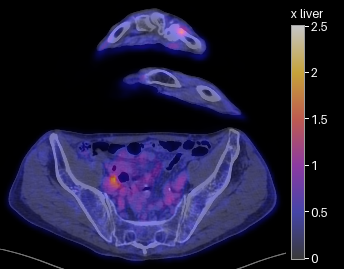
[18F]FDG PET/CT, axial slice; fused image.
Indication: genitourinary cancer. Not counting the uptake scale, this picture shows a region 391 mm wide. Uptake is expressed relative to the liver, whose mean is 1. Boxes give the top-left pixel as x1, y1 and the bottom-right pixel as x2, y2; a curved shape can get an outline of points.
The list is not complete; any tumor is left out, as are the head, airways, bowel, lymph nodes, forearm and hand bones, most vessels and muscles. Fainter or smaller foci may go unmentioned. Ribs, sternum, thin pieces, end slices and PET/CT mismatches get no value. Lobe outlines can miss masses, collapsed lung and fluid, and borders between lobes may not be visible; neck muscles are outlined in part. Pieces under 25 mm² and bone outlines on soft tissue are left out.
Pelvis.
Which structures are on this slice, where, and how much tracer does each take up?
| Structure | Location | Uptake |
|---|---|---|
| left iliac artery | x1=179 y1=170 x2=185 y2=177 | - |
| right iliac artery | x1=103 y1=176 x2=109 y2=185 | - |
| left iliac vein | x1=172 y1=176 x2=185 y2=189 | - |
| right iliac vein | x1=108 y1=181 x2=117 y2=190 | - |
| left deep back muscles | x1=154 y1=247 x2=167 y2=253 | - |
| right deep back muscles | x1=121 y1=245 x2=140 y2=253 | - |
| left gluteus maximus | outline 247,208 250,209 246,216 232,227 196,246 180,250 193,237 | mean uptake 0.2 times the liver's |
| right gluteus maximus | outline 33,206 51,210 83,226 112,247 102,247 58,227 43,218 | mean uptake 0.2 times the liver's |
| left gluteus medius | outline 250,156 256,158 262,170 263,189 260,198 249,207 204,224 218,204 233,194 243,182 | mean uptake 0.2 times the liver's |
| right gluteus medius | outline 34,152 38,155 41,172 47,184 57,196 72,203 83,213 85,221 66,216 53,208 32,206 25,197 23,190 25,167 30,154 | mean uptake 0.3 times the liver's |
| left gluteus minimus | outline 243,153 246,155 246,164 238,184 230,194 214,203 214,199 231,182 235,164 239,155 | mean uptake 0.2 times the liver's |
| right gluteus minimus | outline 43,145 46,145 49,150 54,175 72,196 72,200 57,193 45,174 40,161 40,151 | mean uptake 0.3 times the liver's |
| left iliopsoas | x1=186 y1=139 x2=225 y2=184 | mean uptake 0.3 times the liver's |
| right iliopsoas | x1=64 y1=144 x2=102 y2=185 | mean uptake 0.2 times the liver's |
| left ilium | outline 228,142 228,144 239,145 231,167 230,179 213,199 188,239 179,242 179,226 186,209 187,197 194,188 213,173 | mean uptake 0.4 times the liver's |
| right ilium | outline 52,133 57,136 70,172 82,183 101,192 109,214 109,241 99,234 76,198 59,182 50,142 | mean uptake 0.4 times the liver's |
| sacrum | outline 106,197 112,201 117,214 127,221 167,220 172,216 177,204 184,198 185,205 179,220 176,241 172,245 163,244 166,233 157,231 154,237 159,244 147,247 144,253 141,247 130,243 135,239 135,234 127,231 124,234 125,243 116,244 | mean uptake 0.4 times the liver's |